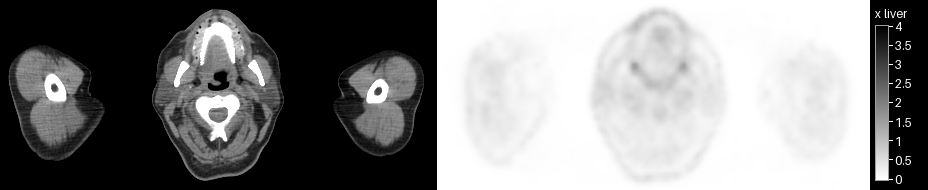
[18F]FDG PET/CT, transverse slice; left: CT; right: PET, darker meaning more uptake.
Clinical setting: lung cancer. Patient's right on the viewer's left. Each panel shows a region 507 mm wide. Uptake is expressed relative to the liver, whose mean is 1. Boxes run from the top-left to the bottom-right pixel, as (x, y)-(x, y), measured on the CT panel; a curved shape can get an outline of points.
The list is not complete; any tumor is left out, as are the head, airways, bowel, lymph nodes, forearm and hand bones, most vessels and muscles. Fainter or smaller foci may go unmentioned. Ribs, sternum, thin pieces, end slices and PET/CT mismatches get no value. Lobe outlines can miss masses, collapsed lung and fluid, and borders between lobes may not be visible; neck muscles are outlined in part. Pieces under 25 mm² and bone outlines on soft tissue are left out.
Level of the upper cervical spine.
Structures:
Left humerus: (367, 78)-(388, 102); about 0.4 x liver
Right humerus: (44, 73)-(65, 100); about 0.4 x liver
Cervical vertebra: (197, 95)-(237, 140)